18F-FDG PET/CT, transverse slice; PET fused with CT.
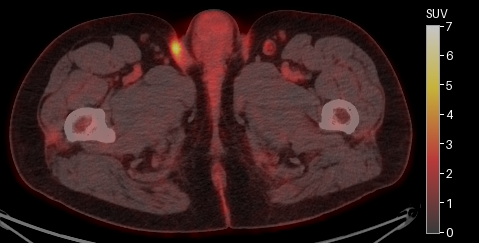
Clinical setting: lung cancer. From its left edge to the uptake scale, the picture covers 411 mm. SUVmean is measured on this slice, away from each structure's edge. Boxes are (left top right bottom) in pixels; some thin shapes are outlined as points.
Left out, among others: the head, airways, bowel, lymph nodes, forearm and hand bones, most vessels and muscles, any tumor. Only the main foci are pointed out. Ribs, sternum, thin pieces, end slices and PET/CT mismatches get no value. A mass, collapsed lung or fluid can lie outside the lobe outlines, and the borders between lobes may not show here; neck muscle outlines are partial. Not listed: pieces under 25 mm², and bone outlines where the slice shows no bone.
Level of the upper thighs, below the pelvic bones.
Anatomy and uptake:
- Left gluteus maximus: (274 147 376 201); SUVmean 0.6
- Right gluteus maximus: (51 154 185 212); SUVmean 0.5
- Left femur: (318 99 358 133); SUVmean 0.8
- Right femur: (64 107 115 142); SUVmean 0.9
There is a focus of increased uptake in the region below the hip bones, right of the midline (peak SUV 5.7 in this picture), at (172 43 179 54).